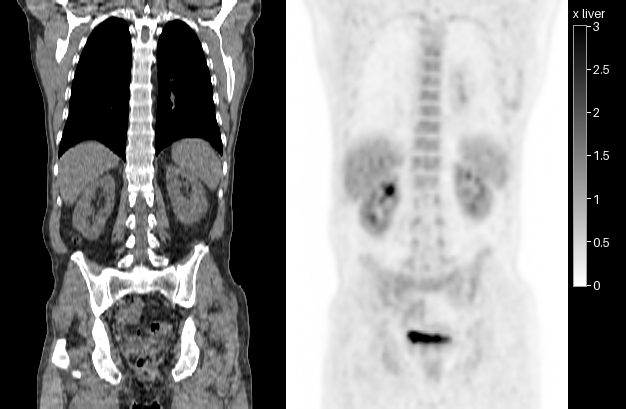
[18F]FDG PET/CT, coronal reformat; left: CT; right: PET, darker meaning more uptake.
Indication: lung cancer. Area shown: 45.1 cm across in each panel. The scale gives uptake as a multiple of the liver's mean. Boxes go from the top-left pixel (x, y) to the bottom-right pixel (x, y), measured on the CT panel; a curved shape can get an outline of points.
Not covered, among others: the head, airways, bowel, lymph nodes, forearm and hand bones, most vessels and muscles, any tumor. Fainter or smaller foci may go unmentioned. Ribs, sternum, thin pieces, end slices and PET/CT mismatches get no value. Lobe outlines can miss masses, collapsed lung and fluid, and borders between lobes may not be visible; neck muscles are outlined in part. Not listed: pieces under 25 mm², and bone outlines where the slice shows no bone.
The plane lies in the back part of the trunk.
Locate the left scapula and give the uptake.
Outline (223, 0) (235, 0) (234, 5) (228, 12) (228, 15) (225, 16) (222, 24) (219, 25) (221, 49) (225, 56) (229, 56) (233, 72) (233, 90) (230, 99) (228, 99) (227, 75) (220, 49) (218, 34) (215, 30) (212, 30) (212, 28) (209, 27) (208, 24) (200, 24) (200, 22) (214, 21) (214, 19) (218, 15) (218, 12) (220, 11); mean uptake 0.4 times the liver's.
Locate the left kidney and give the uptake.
At (166, 165) to (206, 224); mean uptake 1.1 times the liver's.
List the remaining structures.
Right femur: (52, 340) to (69, 371) and (73, 372) to (79, 377)
Urinary bladder: (130, 337) to (134, 339)
Right psoas: (114, 184) to (125, 239)
Liver: (58, 144) to (117, 205); here 1.1 times the whole liver's mean
Vertebrae (parts of 16 levels): (144, 6) to (148, 11) and outline (126, 9) (134, 12) (136, 19) (143, 19) (146, 16) (151, 22) (155, 21) (160, 12) (165, 12) (164, 21) (157, 21) (155, 27) (153, 24) (136, 24) (134, 18) (133, 21) (131, 18) (128, 18) and (136, 25) to (141, 43) and (148, 25) to (154, 43) and (133, 44) to (152, 58) and (133, 59) to (151, 74) and (131, 72) to (150, 86) and (130, 87) to (150, 102) and (130, 103) to (151, 118) and (128, 119) to (153, 133) and (127, 134) to (154, 152) and (126, 153) to (153, 171) and (127, 172) to (152, 189) and (129, 194) to (136, 205) and (144, 194) to (153, 205) and (148, 212) to (155, 224) and (126, 215) to (135, 227) and (126, 234) to (134, 246) and (148, 234) to (159, 246) and (149, 253) to (167, 264) and (118, 256) to (132, 268) and (134, 265) to (146, 271); mean uptake 1.0 times the liver's
Left ilium: (175, 244) to (208, 308); mean uptake 0.8 times the liver's
Left gluteus maximus: (214, 309) to (236, 352) and (217, 375) to (226, 392); mean uptake 0.3 times the liver's
Right ilium and ischium: outline (73, 253) (81, 253) (83, 261) (92, 275) (100, 275) (104, 269) (106, 272) (106, 296) (110, 305) (100, 311) (97, 317) (108, 340) (111, 361) (120, 375) (118, 383) (111, 383) (110, 380) (100, 377) (94, 367) (92, 353) (95, 349) (95, 343) (92, 336) (92, 328) (94, 327) (96, 315) (92, 311) (89, 287) (78, 265) (71, 258); mean uptake 0.7 times the liver's
Right kidney: (73, 175) to (115, 239); mean uptake 1.2 times the liver's
Left ribs: (166, 12) to (178, 21) and (183, 19) to (197, 30) and (156, 28) to (161, 33) and (153, 41) to (156, 49) and (202, 44) to (208, 52) and (207, 59) to (211, 68) and (212, 75) to (215, 83) and (213, 94) to (217, 105) and (216, 112) to (221, 124) and (221, 134) to (225, 146) and (223, 162) to (226, 174) and (219, 190) to (222, 196)
Left gluteus medius: (197, 256) to (222, 314); mean uptake 0.3 times the liver's
Left hip bone: (172, 318) to (198, 380); mean uptake 0.5 times the liver's
Right ribs: (112, 9) to (126, 18) and (92, 16) to (105, 27) and (130, 28) to (134, 33) and (79, 37) to (85, 49) and (132, 37) to (135, 46) and (73, 56) to (78, 65) and (68, 72) to (73, 80) and (65, 87) to (69, 99) and (63, 109) to (66, 118) and (56, 131) to (61, 143) and (54, 165) to (56, 174) and (57, 197) to (59, 205)
Left lower lobe: (156, 44) to (222, 152); mean uptake 0.3 times the liver's
Right gluteus maximus: (54, 309) to (56, 314)
Spleen: (171, 137) to (220, 189); mean uptake 0.9 times the liver's
Right scapula: outline (53, 0) (67, 0) (66, 8) (69, 12) (72, 12) (73, 16) (77, 16) (78, 19) (88, 19) (88, 21) (82, 21) (81, 24) (76, 24) (73, 30) (70, 31) (66, 52) (60, 61) (56, 61) (57, 44) (58, 41) (67, 40) (69, 25) (65, 6) (61, 2) (53, 2); mean uptake 0.5 times the liver's
Left upper lobe: (158, 22) to (198, 46); mean uptake 0.2 times the liver's
Right lower lobe: (59, 53) to (130, 158); mean uptake 0.3 times the liver's
Left psoas: (156, 187) to (167, 233)
Right upper lobe: (77, 19) to (130, 71); mean uptake 0.2 times the liver's
Right gluteus medius: (55, 262) to (86, 327); mean uptake 0.4 times the liver's
Right deep back muscles: (127, 0) to (143, 18); mean uptake 0.4 times the liver's
Left deep back muscles: (150, 0) to (166, 18); mean uptake 0.3 times the liver's
Sacrum: (106, 265) to (178, 302); mean uptake 0.9 times the liver's
Right iliacus: (92, 265) to (95, 268)
Increased uptake in or close to the urinary bladder lies at (122, 331) to (161, 342); peak above 3 times the liver's mean, the top of the scale. Increased uptake in or close to the right kidney lies at (98, 184) to (107, 196); peak above 3 times the liver's mean, the top of the scale.